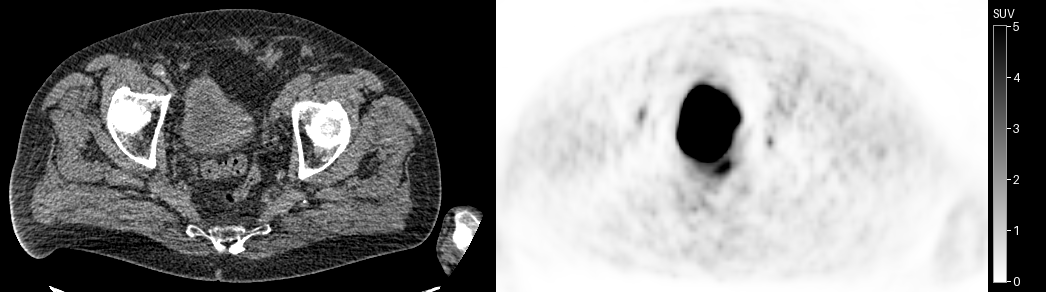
PET/CT with FDG, transverse slice; left: CT; right: PET, darker meaning more uptake.
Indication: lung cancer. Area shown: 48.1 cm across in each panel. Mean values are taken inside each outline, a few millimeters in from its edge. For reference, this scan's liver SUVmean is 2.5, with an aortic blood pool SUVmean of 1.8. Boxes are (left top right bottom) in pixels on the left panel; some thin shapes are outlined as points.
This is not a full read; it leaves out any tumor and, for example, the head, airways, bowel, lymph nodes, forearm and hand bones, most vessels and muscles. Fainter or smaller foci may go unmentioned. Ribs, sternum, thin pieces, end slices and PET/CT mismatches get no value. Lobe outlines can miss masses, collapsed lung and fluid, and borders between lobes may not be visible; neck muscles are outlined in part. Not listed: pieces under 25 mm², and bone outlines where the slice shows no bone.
The slice passes through the pelvis.
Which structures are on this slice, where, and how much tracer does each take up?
On this slice:
- Urinary bladder: (181 77 252 152); peak above SUV 5, the top of the scale
- Left external iliac or femoral artery: (297 73 312 87)
- Right external iliac or femoral artery: (152 64 165 75)
- Left external iliac or femoral vein: (270 79 299 118); SUVmean 1.2, below the liver
- Right external iliac or femoral vein: (161 75 172 90)
- Left gluteus maximus: (263 196 408 251); SUVmean 0.4
- Right gluteus maximus: (40 178 185 249); SUVmean 0.3
- Left gluteus medius: (321 130 405 200); SUVmean 0.5
- Right gluteus medius: (52 105 99 180); SUVmean 0.6
- Left gluteus minimus: outline 374,111 379,113 382,123 373,144 348,174 330,177 329,171 354,143 358,131; SUVmean 0.7
- Right gluteus minimus: outline 87,93 91,93 92,107 106,134 122,151 125,160 113,160 93,140 81,114 81,101; SUVmean 0.6
- Left iliopsoas: (304 75 373 100); SUVmean 0.7
- Right iliopsoas: (107 59 159 90); SUVmean 0.3
- Left ilium and acetabulum: (291 100 350 179); SUVmean 0.5
- Right ilium and acetabulum: (107 86 171 168); SUVmean 0.4
- Sacrum: (187 224 270 254); SUVmean 0.7
- Left femur: (327 125 333 131)
There is increased uptake at (218 160 234 173) (peak above SUV 5, the top of the scale).